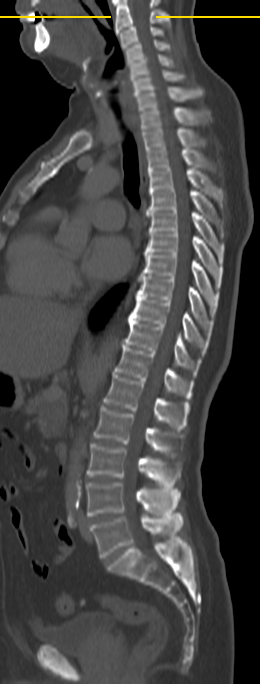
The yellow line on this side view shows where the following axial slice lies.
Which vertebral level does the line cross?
The slice is at C2.
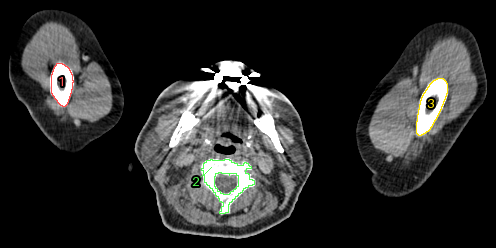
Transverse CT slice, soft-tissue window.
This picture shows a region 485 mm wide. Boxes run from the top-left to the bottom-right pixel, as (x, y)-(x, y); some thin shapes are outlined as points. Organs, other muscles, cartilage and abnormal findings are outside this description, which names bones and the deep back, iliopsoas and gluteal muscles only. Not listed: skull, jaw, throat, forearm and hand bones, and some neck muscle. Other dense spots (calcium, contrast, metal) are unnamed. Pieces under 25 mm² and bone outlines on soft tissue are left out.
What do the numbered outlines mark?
1: right humerus
2: C2 vertebra
3: left humerus